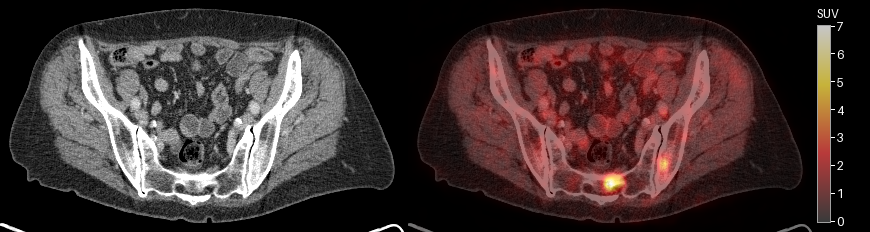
[18F]FDG PET/CT, axial slice; CT on the left, PET fused with CT on the right.
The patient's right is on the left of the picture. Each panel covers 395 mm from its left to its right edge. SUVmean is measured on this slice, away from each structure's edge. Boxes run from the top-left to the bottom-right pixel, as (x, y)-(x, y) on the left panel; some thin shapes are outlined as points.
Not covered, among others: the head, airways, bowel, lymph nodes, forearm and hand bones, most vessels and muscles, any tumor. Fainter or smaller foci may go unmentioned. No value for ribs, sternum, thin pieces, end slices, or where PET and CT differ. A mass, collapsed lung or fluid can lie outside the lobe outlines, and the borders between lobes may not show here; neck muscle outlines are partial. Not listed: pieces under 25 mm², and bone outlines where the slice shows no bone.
Pelvic level.
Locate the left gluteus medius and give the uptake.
Outline (320, 57) (330, 62) (340, 78) (342, 108) (339, 119) (325, 133) (304, 142) (280, 159) (281, 138) (320, 97); SUVmean about 1.1.
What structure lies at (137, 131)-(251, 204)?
Sacrum, SUVmean about 1.0 outside the focus.
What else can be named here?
Left ilium: outline (295, 49) (300, 60) (302, 87) (299, 97) (280, 120) (270, 170) (250, 194) (243, 196) (254, 145) (254, 126) (280, 101) (289, 60); SUVmean about 1.6
Right gluteus medius: outline (55, 60) (63, 65) (66, 102) (105, 132) (108, 153) (66, 136) (50, 121) (41, 88) (44, 71); SUVmean about 1.0
Right gluteus maximus: outline (58, 137) (99, 155) (130, 183) (139, 198) (117, 190) (94, 174) (67, 162) (55, 148) (55, 138); SUVmean about 0.8
Right iliopsoas: (95, 60)-(139, 110); SUVmean about 1.1
Left gluteus minimus: (286, 51)-(319, 121); SUVmean about 1.2
Left iliac artery: (249, 102)-(259, 113)
Left iliopsoas: (249, 46)-(291, 110); SUVmean about 1.2
Right gluteus minimus: outline (70, 51) (77, 55) (80, 90) (99, 112) (100, 121) (81, 110) (67, 93) (66, 57); SUVmean about 1.0
Right ilium: outline (80, 38) (93, 62) (97, 85) (105, 101) (136, 126) (140, 193) (118, 164) (103, 114) (84, 94) (78, 47); SUVmean about 1.4
Left iliac vein: (241, 112)-(253, 125)
Right iliac artery: (131, 98)-(140, 108)
Left gluteus maximus: outline (328, 137) (334, 138) (336, 148) (327, 159) (294, 174) (276, 187) (263, 190) (284, 163); SUVmean about 0.8
Right iliac vein: (135, 108)-(146, 121)
Focal uptake in the sacrum, at (196, 177)-(213, 189): peak over SUV 7, where the scale ends.